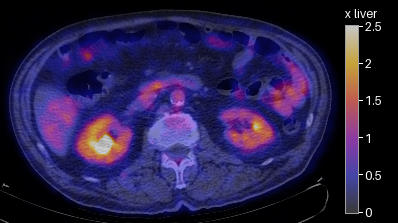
18F-FDG PET/CT, transverse slice; PET fused with CT.
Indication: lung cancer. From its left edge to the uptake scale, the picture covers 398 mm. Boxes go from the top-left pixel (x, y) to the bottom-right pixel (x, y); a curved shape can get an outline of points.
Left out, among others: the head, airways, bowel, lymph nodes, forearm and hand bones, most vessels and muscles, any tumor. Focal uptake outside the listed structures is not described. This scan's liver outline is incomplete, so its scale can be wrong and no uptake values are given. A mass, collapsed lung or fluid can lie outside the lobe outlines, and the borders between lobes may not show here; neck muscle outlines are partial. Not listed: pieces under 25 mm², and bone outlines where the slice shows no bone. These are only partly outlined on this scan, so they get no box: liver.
Abdomen.
Left kidney: (221, 107) to (271, 148). Right kidney: (79, 116) to (131, 163). Aorta at (170, 89) to (184, 105). The inferior vena cava is at (136, 93) to (156, 106). Left deep back muscles: (185, 161) to (251, 197). Right deep back muscles: (111, 170) to (173, 202). Left psoas at (202, 130) to (213, 149). Right psoas at (142, 138) to (152, 157). The vertebrae (parts of two levels) are at (151, 114) to (197, 145) and (188, 152) to (196, 164) and (161, 154) to (167, 166) and outline (185, 159) (188, 159) (191, 163) (182, 170) (184, 186) (180, 188) (176, 186) (175, 170) (165, 165) (168, 161) (172, 161) (179, 166). Right ribs: (39, 145) to (44, 151) and (84, 177) to (94, 180). Left rib at (262, 159) to (271, 164).